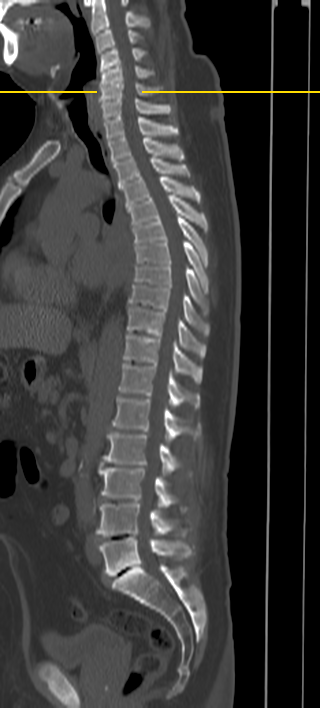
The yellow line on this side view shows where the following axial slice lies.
The line runs through the body of C6.
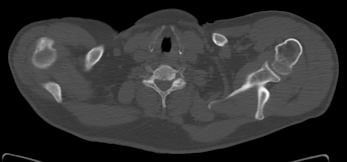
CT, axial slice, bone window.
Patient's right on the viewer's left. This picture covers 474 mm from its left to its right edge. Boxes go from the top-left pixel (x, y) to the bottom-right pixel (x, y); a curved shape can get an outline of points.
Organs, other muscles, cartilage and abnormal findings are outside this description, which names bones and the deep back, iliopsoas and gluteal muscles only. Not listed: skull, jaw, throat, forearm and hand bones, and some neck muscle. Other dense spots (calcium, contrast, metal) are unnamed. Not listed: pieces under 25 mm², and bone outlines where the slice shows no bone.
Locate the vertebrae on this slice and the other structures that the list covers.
Labeled structures:
C6 vertebra: outline (161, 64) (169, 65) (174, 70) (183, 67) (182, 75) (185, 83) (181, 88) (172, 90) (165, 96) (164, 107) (161, 95) (145, 84) (143, 82) (145, 78) (141, 76) (147, 74) (148, 66) (155, 70)
Left clavicle: (212, 33) to (227, 46)
Right clavicle: (82, 45) to (103, 70)
Left humerus: (270, 38) to (302, 76)
Right humerus: (31, 37) to (58, 71)
Left scapula: outline (266, 61) (269, 61) (270, 67) (281, 78) (278, 81) (269, 81) (265, 85) (269, 98) (263, 108) (263, 117) (256, 119) (254, 115) (257, 97) (253, 90) (229, 96) (243, 84) (248, 71) (259, 69)
Right scapula: (42, 81) to (61, 102)
Left deep back muscles (part): (169, 92) to (187, 114)
Right deep back muscles (part): (137, 88) to (157, 109)